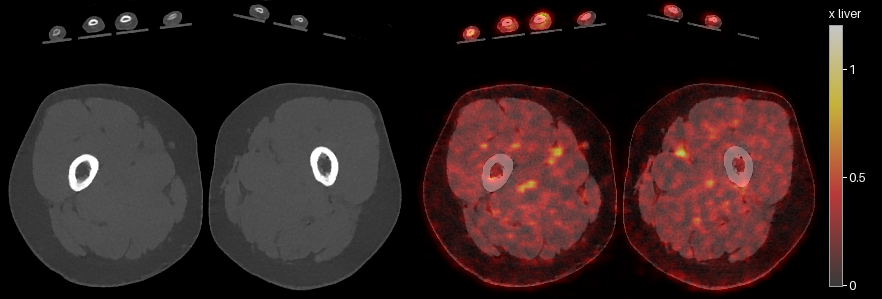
18F-FDG PET/CT, axial slice (bone window); left: CT; right: fused PET/CT.
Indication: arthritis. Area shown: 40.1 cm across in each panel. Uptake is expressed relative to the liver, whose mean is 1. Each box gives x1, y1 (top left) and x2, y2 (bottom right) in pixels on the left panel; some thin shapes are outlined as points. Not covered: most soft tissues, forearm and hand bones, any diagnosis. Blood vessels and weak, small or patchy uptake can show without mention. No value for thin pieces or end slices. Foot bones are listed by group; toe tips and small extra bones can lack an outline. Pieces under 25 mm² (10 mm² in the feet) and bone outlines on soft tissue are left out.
Thigh level.
| Structure | Location | Uptake |
|---|---|---|
| left femur | x1=310 y1=144 x2=339 y2=186 | mean uptake 0.2 times the liver's |
| right femur | x1=67 y1=152 x2=98 y2=191 | mean uptake 0.3 times the liver's |